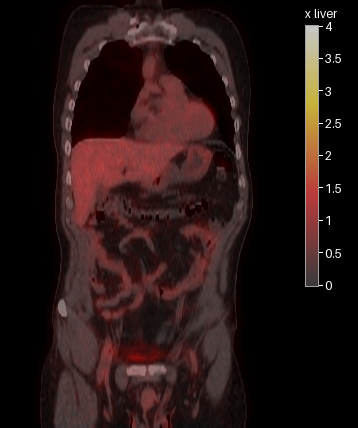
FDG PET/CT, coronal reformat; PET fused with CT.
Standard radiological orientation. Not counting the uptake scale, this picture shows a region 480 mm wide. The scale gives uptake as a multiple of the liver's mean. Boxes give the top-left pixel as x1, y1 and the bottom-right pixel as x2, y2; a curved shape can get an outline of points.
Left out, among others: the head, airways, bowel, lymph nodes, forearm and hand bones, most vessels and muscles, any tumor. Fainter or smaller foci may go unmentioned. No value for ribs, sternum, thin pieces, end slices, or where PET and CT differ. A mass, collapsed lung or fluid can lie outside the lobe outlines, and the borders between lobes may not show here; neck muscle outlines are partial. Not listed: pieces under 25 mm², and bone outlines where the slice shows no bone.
The plane lies in the front part of the trunk.
The gallbladder is at x1=96 y1=184 x2=108 y2=202, about 0.6 x liver. Liver, x1=72 y1=137 x2=184 y2=227, here 0.9 times the whole liver's mean. Middle lobe of the right lung x1=72 y1=94 x2=134 y2=143: about 0.2 x liver. Upper lobe of the left lung outline 178,44 192,44 193,47 197,47 203,56 208,56 214,71 221,78 221,83 224,84 225,96 230,103 229,115 234,128 232,131 232,146 228,146 226,141 222,140 222,131 215,112 210,108 206,100 202,96 198,96 197,93 193,93 191,87 178,74 173,74 166,65 165,50 168,47 177,47: about 0.1 x liver. Upper lobe of the right lung x1=79 y1=41 x2=142 y2=99: about 0.2 x liver. Stomach with its contents, x1=143 y1=147 x2=211 y2=193, about 0.5 x liver. Heart muscle at x1=179 y1=100 x2=214 y2=140. The right atrium is at x1=130 y1=91 x2=148 y2=127, about 0.5 x liver. The left ventricle is at x1=190 y1=109 x2=209 y2=136, about 0.6 x liver. Right ventricle, x1=146 y1=84 x2=190 y2=143, about 0.6 x liver. The aorta is at x1=143 y1=56 x2=156 y2=90. Left femoral artery at x1=190 y1=350 x2=197 y2=371. Right external iliac or femoral artery: x1=97 y1=347 x2=107 y2=380. Right femoral vein at x1=105 y1=356 x2=110 y2=374. Pulmonary artery: x1=160 y1=75 x2=179 y2=83. Left iliopsoas muscle: x1=206 y1=325 x2=219 y2=358. Right iliopsoas muscle, x1=70 y1=316 x2=96 y2=371, about 0.3 x liver. The left pubic bone near the pubic tubercle is at x1=149 y1=366 x2=164 y2=374. The right pubic bone near the pubic tubercle is at x1=127 y1=366 x2=145 y2=374. The right iliac bone is at x1=58 y1=300 x2=66 y2=315. Right clavicle: x1=132 y1=19 x2=134 y2=24. Sternum: x1=131 y1=22 x2=172 y2=43. Right ribs: x1=99 y1=41 x2=104 y2=49 and x1=85 y1=59 x2=88 y2=71 and x1=75 y1=81 x2=79 y2=90 and x1=69 y1=100 x2=74 y2=108 and x1=66 y1=119 x2=71 y2=130 and x1=65 y1=141 x2=69 y2=155 and x1=67 y1=172 x2=70 y2=183. Left ribs at x1=193 y1=41 x2=199 y2=43 and x1=211 y1=53 x2=215 y2=61 and x1=222 y1=75 x2=227 y2=83 and x1=230 y1=97 x2=234 y2=105 and x1=234 y1=119 x2=238 y2=130 and x1=236 y1=144 x2=240 y2=158 and x1=239 y1=175 x2=244 y2=183.